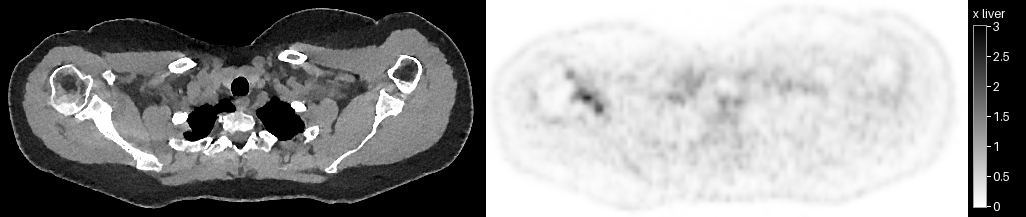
PET/CT with FDG, transverse slice; CT on the left, PET in inverted gray scale on the right.
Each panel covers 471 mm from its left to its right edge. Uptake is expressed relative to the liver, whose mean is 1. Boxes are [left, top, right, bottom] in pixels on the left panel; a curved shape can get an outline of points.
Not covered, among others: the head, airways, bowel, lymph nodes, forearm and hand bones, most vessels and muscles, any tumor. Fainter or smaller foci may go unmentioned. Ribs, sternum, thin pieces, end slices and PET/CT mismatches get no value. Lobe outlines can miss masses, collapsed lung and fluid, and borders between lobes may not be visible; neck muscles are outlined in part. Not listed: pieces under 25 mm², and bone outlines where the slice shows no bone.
Level of the thoracic inlet.
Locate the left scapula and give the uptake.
Outline 382,90 397,93 404,100 401,111 396,116 386,117 370,140 357,152 345,157 336,171 329,172 335,161 361,146 371,134; mean uptake 0.4 times the liver's.
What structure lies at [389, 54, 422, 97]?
Left humerus, mean uptake 0.2 times the liver's.
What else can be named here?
Right humerus: [50, 64, 92, 114]; mean uptake 0.2 times the liver's
Left ribs: [290, 102, 304, 112] and [301, 127, 317, 143] and [256, 130, 278, 141]
Left thyroid lobe: [237, 69, 259, 86]
Left deep back muscles: [245, 150, 277, 174]; mean uptake 0.4 times the liver's
Right deep back muscles: [204, 150, 235, 174]; mean uptake 0.3 times the liver's
Right clavicle: [170, 57, 199, 71]
Vertebrae (parts of two levels): [223, 112, 253, 131] and outline 251,132 257,140 268,141 270,148 253,149 242,159 228,149 213,155 205,152 223,135 237,150 241,150; mean uptake 0.7 times the liver's
Right thyroid lobe: [222, 69, 236, 88]
Left upper lobe: [257, 93, 307, 140]; mean uptake 0.2 times the liver's
Right ribs: [173, 113, 187, 124] and [172, 137, 215, 151]
Right upper lobe: [180, 100, 235, 140]
Right scapula: outline 93,95 110,106 113,131 134,149 152,155 159,164 158,169 140,169 121,146 107,139 90,120 74,117 74,113 and [105, 72, 110, 79]; mean uptake 0.4 times the liver's
Left clavicle: [274, 49, 305, 63]
There is a focus of increased uptake in or next to an arm or hand (peak uptake 2.6 times the liver's mean), at [90, 89, 116, 112].